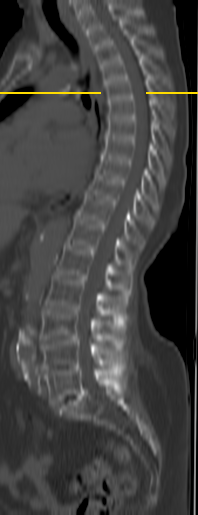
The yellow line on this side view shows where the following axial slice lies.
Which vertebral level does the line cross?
The slice is at T5.
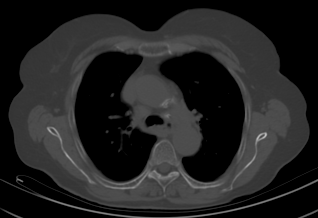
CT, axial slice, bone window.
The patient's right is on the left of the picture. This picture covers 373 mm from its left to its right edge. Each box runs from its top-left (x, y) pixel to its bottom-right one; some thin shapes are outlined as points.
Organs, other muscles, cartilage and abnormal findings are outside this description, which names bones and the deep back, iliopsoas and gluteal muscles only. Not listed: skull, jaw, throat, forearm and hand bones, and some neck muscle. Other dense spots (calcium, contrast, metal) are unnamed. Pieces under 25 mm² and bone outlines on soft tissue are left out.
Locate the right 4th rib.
At (69, 110) to (74, 127).
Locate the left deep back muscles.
At (168, 181) to (191, 196).
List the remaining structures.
T5 vertebra: (151, 140) to (177, 165) and (149, 173) to (178, 188)
Left scapula: outline (262, 132) (265, 132) (266, 135) (258, 141) (254, 159) (237, 176) (232, 187) (224, 190) (253, 157) (256, 137)
Right 5th rib: (76, 141) to (85, 160)
Left 6th rib: outline (179, 163) (182, 170) (197, 183) (222, 180) (221, 183) (205, 188) (192, 187) (178, 171) (177, 165)
Left 4th rib: (245, 107) to (249, 125)
Sternum: (140, 42) to (170, 56)
Part of T6: (150, 170) to (160, 175) and (168, 172) to (176, 175)
Right deep back muscles: (136, 181) to (159, 196)
Left 5th rib: (237, 139) to (244, 161)
Right 6th rib: outline (149, 162) (151, 165) (149, 171) (135, 187) (112, 188) (105, 186) (99, 180) (101, 178) (116, 184) (132, 181) (146, 169)
Right scapula: outline (48, 127) (53, 127) (59, 133) (65, 151) (94, 182) (93, 183) (90, 182) (67, 157) (62, 149) (60, 140) (48, 130)